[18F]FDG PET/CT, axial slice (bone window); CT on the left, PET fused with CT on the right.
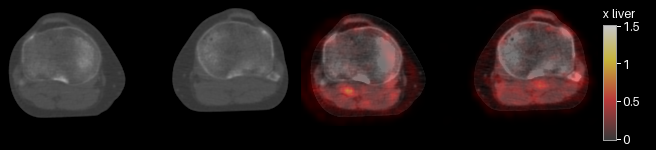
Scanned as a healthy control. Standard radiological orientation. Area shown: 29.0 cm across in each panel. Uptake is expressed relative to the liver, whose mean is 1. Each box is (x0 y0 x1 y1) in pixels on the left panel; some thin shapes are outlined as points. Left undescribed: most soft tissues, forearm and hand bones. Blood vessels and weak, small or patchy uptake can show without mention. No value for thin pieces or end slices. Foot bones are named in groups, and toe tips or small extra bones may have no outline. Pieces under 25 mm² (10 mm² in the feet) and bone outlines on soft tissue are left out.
Knee region.
Left fibula at (265 71 278 80). Left tibia (197 21 273 78): mean uptake 0.1 times the liver's. Right tibia, (22 27 99 82), mean uptake 0.1 times the liver's.